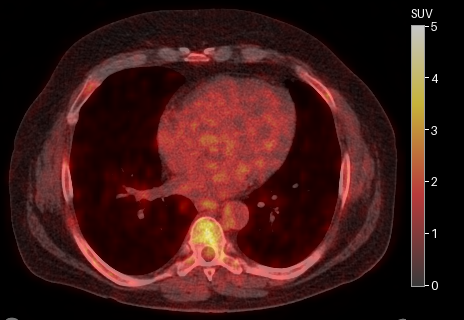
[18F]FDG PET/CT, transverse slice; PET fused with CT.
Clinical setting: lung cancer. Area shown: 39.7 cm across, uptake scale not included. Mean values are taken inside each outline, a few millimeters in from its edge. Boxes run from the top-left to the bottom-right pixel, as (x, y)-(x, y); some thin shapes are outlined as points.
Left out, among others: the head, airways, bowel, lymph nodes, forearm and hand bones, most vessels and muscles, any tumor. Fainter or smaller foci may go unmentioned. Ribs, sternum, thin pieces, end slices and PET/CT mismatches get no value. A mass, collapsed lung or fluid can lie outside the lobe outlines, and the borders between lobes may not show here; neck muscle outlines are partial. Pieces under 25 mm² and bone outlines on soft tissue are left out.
Chest.
[{"structure": "lower lobe of the left lung", "location": "(238, 159)-(340, 267)", "uptake": "mean SUV 0.6"}, {"structure": "lower lobe of the right lung", "location": "(70, 136)-(195, 273)", "uptake": "mean SUV 0.6"}, {"structure": "middle lobe of the right lung", "location": "(75, 68)-(183, 170)", "uptake": "mean SUV 0.4"}, {"structure": "upper lobe of the left lung", "location": "(279, 82)-(339, 171)", "uptake": "mean SUV 0.4"}, {"structure": "heart muscle", "location": "outline (269, 86) (286, 89) (291, 94) (297, 108) (297, 127) (282, 164) (265, 178) (253, 178) (252, 172) (269, 162) (283, 141) (287, 125) (287, 106) (283, 97) (269, 94) (252, 108) (242, 125) (217, 135) (215, 132) (249, 97)", "uptake": "mean SUV 1.1"}, {"structure": "left atrium", "location": "(176, 152)-(251, 201)", "uptake": "mean SUV 1.7"}, {"structure": "right atrium", "location": "(156, 108)-(206, 170)", "uptake": "mean SUV 1.6"}, {"structure": "left ventricle", "location": "(213, 95)-(286, 171)", "uptake": "mean SUV 1.6"}, {"structure": "right ventricle", "location": "(186, 77)-(268, 135)", "uptake": "mean SUV 1.4"}, {"structure": "aorta", "location": "(223, 200)-(249, 230)", "uptake": "mean SUV 1.8"}, {"structure": "left paraspinal muscles", "location": "(215, 269)-(258, 292)", "uptake": "mean SUV 1.1"}, {"structure": "right paraspinal muscles", "location": "(163, 269)-(205, 296)", "uptake": "mean SUV 1.1"}, {"structure": "sternum", "location": "(184, 52)-(208, 61)"}, {"structure": "vertebrae (parts of two levels)", "location": "(178, 217)-(242, 275) and (204, 268)-(214, 279)", "uptake": "mean SUV 2.9"}, {"structure": "right ribs", "location": "outline (82, 88) (83, 91) (81, 93) (84, 95) (89, 94) (89, 96) (78, 109) (77, 121) (69, 122) (67, 121) (67, 116) (70, 108) and (62, 163)-(72, 202) and outline (75, 236) (86, 243) (102, 262) (124, 276) (152, 279) (164, 273) (171, 275) (146, 284) (118, 284) (89, 261) and (183, 244)-(189, 254)"}, {"structure": "left ribs", "location": "(310, 77)-(335, 108) and (338, 156)-(349, 207) and (226, 243)-(234, 253) and outline (316, 252) (317, 258) (308, 267) (289, 278) (247, 272) (237, 258) (250, 264) (283, 269) (299, 265)"}]